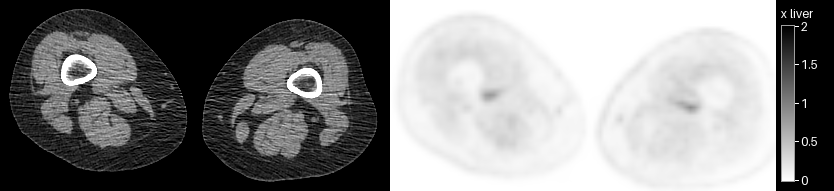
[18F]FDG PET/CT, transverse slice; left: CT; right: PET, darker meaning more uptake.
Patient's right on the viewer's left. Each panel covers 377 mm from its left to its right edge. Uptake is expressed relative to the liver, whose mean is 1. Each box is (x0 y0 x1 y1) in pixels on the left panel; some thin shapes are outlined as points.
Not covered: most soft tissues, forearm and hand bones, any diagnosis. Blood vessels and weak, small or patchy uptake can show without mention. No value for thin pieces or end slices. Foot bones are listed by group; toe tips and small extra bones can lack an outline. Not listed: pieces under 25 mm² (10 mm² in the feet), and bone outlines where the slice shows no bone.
Thigh level.
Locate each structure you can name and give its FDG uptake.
[{"structure": "left femur", "location": "(287 68 322 98)", "uptake": "mean uptake 0.2 times the liver's"}, {"structure": "right femur", "location": "(61 54 96 85)", "uptake": "mean uptake 0.1 times the liver's"}]